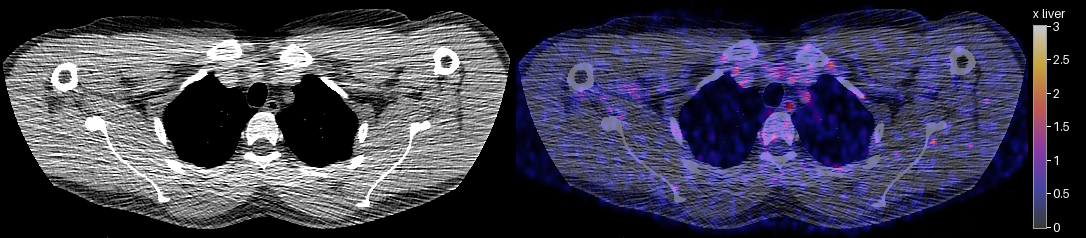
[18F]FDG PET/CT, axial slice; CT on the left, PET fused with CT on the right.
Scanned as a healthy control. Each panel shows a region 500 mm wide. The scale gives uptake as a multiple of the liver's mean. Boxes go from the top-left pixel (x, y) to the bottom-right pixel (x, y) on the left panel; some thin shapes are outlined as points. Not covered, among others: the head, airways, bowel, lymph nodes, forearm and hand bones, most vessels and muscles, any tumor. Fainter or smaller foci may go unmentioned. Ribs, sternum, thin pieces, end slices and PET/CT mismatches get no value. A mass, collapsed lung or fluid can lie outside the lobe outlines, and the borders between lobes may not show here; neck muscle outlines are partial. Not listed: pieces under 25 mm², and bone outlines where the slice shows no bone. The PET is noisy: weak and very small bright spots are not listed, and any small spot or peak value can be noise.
Chest.
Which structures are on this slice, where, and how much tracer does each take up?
The left upper lobe is at (276, 76) to (355, 164), mean uptake 0.3 times the liver's. The right upper lobe is at (167, 76) to (255, 164), mean uptake 0.3 times the liver's. Left deep back muscles, (269, 161) to (299, 187), mean uptake 0.4 times the liver's. The right deep back muscles are at (228, 162) to (259, 189), mean uptake 0.4 times the liver's. Left clavicle, (280, 44) to (313, 65), mean uptake 0.5 times the liver's. Right clavicle, (206, 40) to (241, 60), mean uptake 0.5 times the liver's. Left humerus, (433, 47) to (458, 74), mean uptake 0.1 times the liver's. Right humerus, (51, 62) to (77, 90), mean uptake 0.2 times the liver's. The left scapula is at outline (424, 121) (427, 121) (429, 126) (413, 136) (404, 158) (371, 191) (368, 205) (359, 206) (357, 204) (366, 197) (372, 185) (405, 152) (411, 124). The right scapula is at outline (92, 116) (104, 121) (114, 150) (155, 183) (166, 200) (160, 201) (151, 183) (113, 153) (101, 131) (87, 128) (85, 122). Vertebra (248, 113) to (277, 144) and (244, 153) to (279, 167): mean uptake 0.8 times the liver's. The right ribs are at (181, 70) to (205, 87) and (154, 118) to (165, 141) and (166, 161) to (182, 170) and (209, 169) to (223, 175). The left ribs are at (321, 77) to (345, 95) and (360, 124) to (367, 141) and (351, 156) to (362, 167) and (299, 166) to (325, 175).